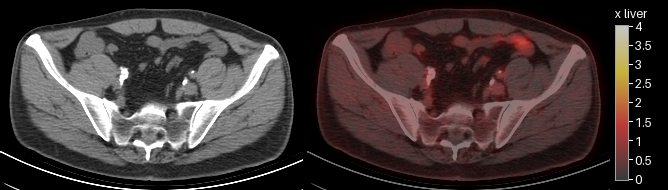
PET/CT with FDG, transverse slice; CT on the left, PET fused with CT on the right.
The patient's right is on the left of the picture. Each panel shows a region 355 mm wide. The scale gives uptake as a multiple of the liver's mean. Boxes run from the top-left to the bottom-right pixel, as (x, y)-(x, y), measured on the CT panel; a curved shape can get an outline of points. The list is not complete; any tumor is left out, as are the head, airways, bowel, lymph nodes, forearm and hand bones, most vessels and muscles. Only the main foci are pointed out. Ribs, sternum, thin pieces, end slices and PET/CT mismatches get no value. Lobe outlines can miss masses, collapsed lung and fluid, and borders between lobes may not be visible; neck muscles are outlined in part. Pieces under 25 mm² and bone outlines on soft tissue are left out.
The slice passes through the pelvis.
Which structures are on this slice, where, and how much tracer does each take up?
The left iliac artery is at (189, 71)-(194, 77). The right iliac artery is at (118, 68)-(127, 75). Left iliac vein at (182, 83)-(196, 95). Right iliac vein at (113, 78)-(120, 88). Left deep back muscles (153, 150)-(174, 163): mean uptake 0.3 times the liver's. The right deep back muscles are at (118, 147)-(142, 162), mean uptake 0.3 times the liver's. Left gluteus maximus outline (258, 127) (263, 128) (262, 134) (248, 143) (201, 160) (187, 160) (189, 155) (216, 140): mean uptake 0.2 times the liver's. The right gluteus maximus is at outline (32, 110) (100, 142) (108, 150) (109, 157) (102, 159) (89, 155) (53, 138) (33, 121), mean uptake 0.3 times the liver's. Left gluteus medius outline (274, 69) (281, 74) (281, 98) (276, 111) (263, 120) (208, 138) (213, 125) (249, 99): mean uptake 0.3 times the liver's. Right gluteus medius outline (25, 59) (31, 59) (50, 85) (85, 115) (89, 122) (87, 128) (78, 127) (60, 115) (43, 110) (28, 99) (21, 79) (21, 65): mean uptake 0.4 times the liver's. The right gluteus minimus is at outline (33, 53) (50, 75) (73, 99) (47, 80) (41, 72). Left iliopsoas (195, 53)-(259, 99): mean uptake 0.3 times the liver's. Right iliopsoas, (53, 55)-(116, 94), mean uptake 0.4 times the liver's. Left ilium outline (267, 45) (273, 47) (278, 55) (266, 63) (256, 82) (246, 93) (218, 114) (200, 141) (189, 147) (188, 138) (200, 104) (204, 101) (223, 100) (238, 91) (249, 79): mean uptake 0.4 times the liver's. Right ilium outline (34, 34) (39, 36) (56, 70) (67, 82) (103, 101) (109, 121) (107, 140) (97, 132) (81, 102) (55, 79) (37, 51) (26, 44) (27, 39): mean uptake 0.5 times the liver's. Sacrum, (104, 101)-(199, 159), mean uptake 0.4 times the liver's.